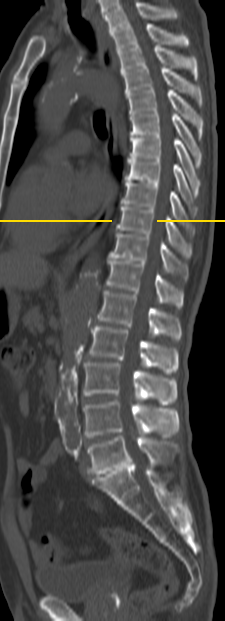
Sagittal CT along the spine; the yellow line, broken over the vertebra, marks the level of the next picture.
Level: T10.
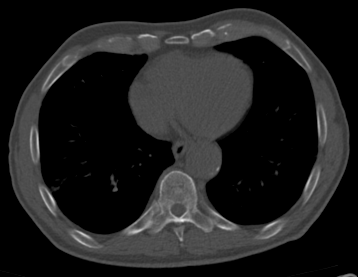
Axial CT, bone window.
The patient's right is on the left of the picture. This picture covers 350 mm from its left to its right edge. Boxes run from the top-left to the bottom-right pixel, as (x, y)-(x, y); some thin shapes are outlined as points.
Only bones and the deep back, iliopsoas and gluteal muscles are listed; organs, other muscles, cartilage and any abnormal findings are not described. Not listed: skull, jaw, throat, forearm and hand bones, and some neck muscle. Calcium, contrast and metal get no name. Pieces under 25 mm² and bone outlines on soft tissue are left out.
Anatomy:
- Part of T9: (174, 227)-(182, 240)
- T10 vertebra: (148, 170)-(212, 234)
- Left 6th rib: (282, 41)-(309, 71)
- Left 7th rib: (317, 104)-(326, 143)
- Left 8th rib: (304, 165)-(319, 203)
- Left 9th rib: (256, 219)-(286, 238)
- Left 10th rib: (210, 211)-(238, 231)
- Right 6th rib: (42, 57)-(69, 89)
- Right 7th rib: (30, 125)-(38, 161)
- Right 8th rib: (39, 184)-(55, 214)
- Right 9th rib: (68, 229)-(101, 248)
- Right 10th rib: outline (155, 203) (158, 209) (144, 229) (131, 235) (123, 234) (123, 230) (139, 219)
- Sternum: (166, 36)-(188, 43)
- Left deep back muscles: (185, 227)-(236, 251)
- Right deep back muscles: (127, 230)-(176, 252)